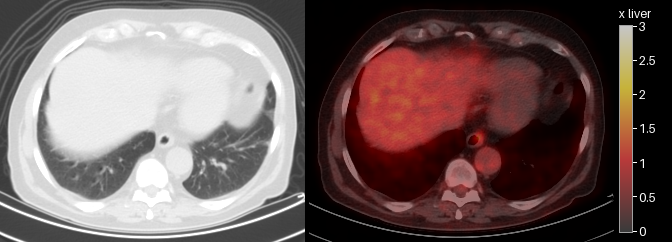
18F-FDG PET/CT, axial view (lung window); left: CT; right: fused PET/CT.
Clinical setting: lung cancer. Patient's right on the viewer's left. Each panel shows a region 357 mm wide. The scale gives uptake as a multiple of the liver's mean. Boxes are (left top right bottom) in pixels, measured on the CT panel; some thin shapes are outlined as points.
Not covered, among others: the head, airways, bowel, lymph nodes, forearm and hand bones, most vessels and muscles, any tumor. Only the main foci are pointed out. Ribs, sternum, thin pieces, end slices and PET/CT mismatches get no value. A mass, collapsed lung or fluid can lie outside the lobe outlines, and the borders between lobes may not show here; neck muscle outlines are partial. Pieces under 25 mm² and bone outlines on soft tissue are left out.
Lower chest and upper abdomen.
The liver is at (49 47 166 149), here 1.1 times the whole liver's mean. Left lower lobe (182 111 273 199): mean uptake 0.2 times the liver's. Right lower lobe outline 50,74 45,118 54,142 62,149 80,155 94,155 126,141 136,133 154,133 153,148 136,160 125,182 106,198 85,199 73,194 59,185 46,166 37,142 37,117 41,96: mean uptake 0.4 times the liver's. Left upper lobe at (260 82 275 114). The myocardium is at (179 73 233 131). The left ventricle is at (194 100 210 117). Right ventricle (165 57 226 96): mean uptake 0.5 times the liver's. The aorta is at (166 147 191 174), mean uptake 0.7 times the liver's. Inferior vena cava (130 108 156 130): mean uptake 0.8 times the liver's. The left deep back muscles are at (154 205 196 219), mean uptake 0.3 times the liver's. The right deep back muscles are at (110 203 145 218), mean uptake 0.4 times the liver's. The vertebrae (parts of three levels) are at (136 160 167 187) and (159 191 166 194) and (133 193 170 205) and (147 210 152 218). The right ribs are at (54 49 68 62) and (33 90 40 116) and (34 151 52 184) and (78 202 104 210). Left ribs at (245 45 259 56) and (272 74 280 95) and (270 128 278 152) and (200 199 232 209).